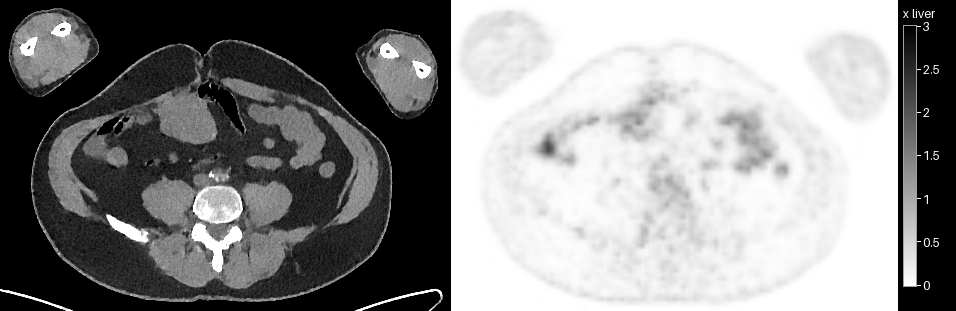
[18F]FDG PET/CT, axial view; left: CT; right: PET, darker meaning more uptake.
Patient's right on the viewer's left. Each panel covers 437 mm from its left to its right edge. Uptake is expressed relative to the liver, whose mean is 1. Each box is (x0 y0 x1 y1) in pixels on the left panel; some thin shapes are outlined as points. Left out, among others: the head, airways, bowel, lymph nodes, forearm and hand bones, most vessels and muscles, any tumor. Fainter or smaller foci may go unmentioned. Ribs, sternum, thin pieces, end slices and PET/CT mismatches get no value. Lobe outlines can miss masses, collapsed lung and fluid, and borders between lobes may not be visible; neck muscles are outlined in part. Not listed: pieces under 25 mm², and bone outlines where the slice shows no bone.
Lower abdomen, at the iliac crests.
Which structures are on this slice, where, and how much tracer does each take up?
| Structure | Location | Uptake |
|---|---|---|
| left common iliac artery | (221 174 228 180) | - |
| right common iliac artery | (209 170 218 179) | - |
| inferior vena cava | (197 176 206 181) | - |
| left deep back muscles | (227 237 285 285) | mean uptake 0.2 times the liver's |
| right deep back muscles | (153 237 209 283) | mean uptake 0.2 times the liver's |
| left psoas | (244 183 288 222) | mean uptake 0.2 times the liver's |
| right psoas | (146 181 192 222) | mean uptake 0.1 times the liver's |
| right ilium | outline 102,211 119,222 144,232 149,241 146,244 134,241 114,230 105,221 | - |
| vertebrae (parts of two levels) | (193 186 242 222) and (190 223 204 238) and (233 226 242 236) and outline 202,229 209,237 211,245 214,242 221,245 222,262 219,270 213,268 213,248 194,241 197,232 and (223 229 241 247) | mean uptake 0.6 times the liver's |